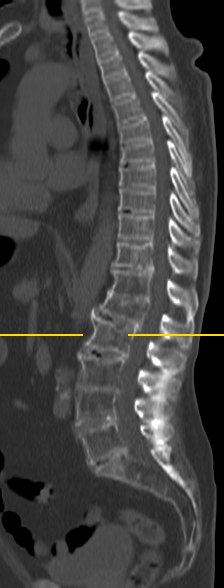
Sagittal CT along the spine; the yellow line, broken over the vertebra, marks the level of the next picture.
The line runs through the body of L2.
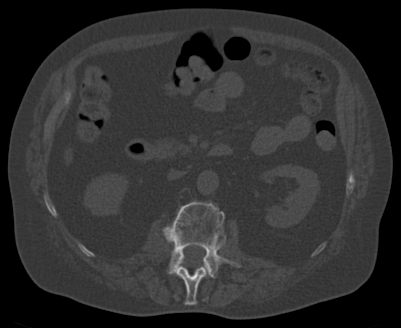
CT, axial slice, bone window.
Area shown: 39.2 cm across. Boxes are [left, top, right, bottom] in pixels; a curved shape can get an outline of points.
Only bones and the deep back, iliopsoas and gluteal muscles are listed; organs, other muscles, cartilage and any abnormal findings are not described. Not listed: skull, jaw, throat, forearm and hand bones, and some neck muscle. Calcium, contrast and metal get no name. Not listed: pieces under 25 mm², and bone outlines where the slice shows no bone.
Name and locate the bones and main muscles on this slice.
| Structure | Location |
|---|---|
| part of L1 | [177, 266, 206, 305] |
| L2 vertebra | [164, 201, 240, 277] |
| left 11th rib | [346, 172, 354, 194] |
| left 12th rib | [312, 242, 325, 255] |
| right 11th rib | [44, 193, 56, 215] |
| right 12th rib | [78, 244, 94, 255] |
| left deep back muscles | [201, 267, 282, 305] |
| right deep back muscles | [110, 267, 182, 301] |
| left psoas | [224, 222, 239, 254] |
| right psoas | [147, 222, 165, 252] |